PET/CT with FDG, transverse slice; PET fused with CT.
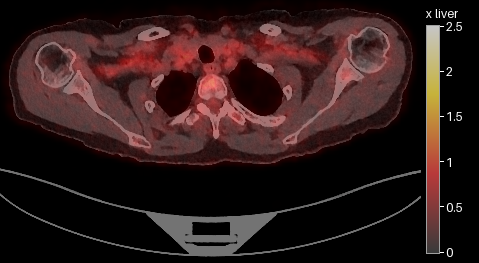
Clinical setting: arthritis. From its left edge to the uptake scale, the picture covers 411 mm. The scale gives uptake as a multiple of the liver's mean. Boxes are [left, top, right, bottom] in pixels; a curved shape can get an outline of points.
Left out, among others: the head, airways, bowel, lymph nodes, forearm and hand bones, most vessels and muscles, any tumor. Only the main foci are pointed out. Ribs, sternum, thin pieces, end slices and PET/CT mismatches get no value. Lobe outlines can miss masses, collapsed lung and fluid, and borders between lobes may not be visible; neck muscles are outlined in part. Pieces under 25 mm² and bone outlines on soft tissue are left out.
Level of the thoracic inlet.
Outlined structures:
- Left upper lobe: [230, 59, 284, 115]; mean uptake 0.2 times the liver's
- Right upper lobe: [154, 70, 196, 117]; mean uptake 0.2 times the liver's
- Left thyroid lobe: [205, 36, 224, 57]; mean uptake 0.5 times the liver's
- Right thyroid lobe: [188, 38, 204, 55]
- Left deep back muscles: [219, 117, 242, 136]; mean uptake 0.3 times the liver's
- Right deep back muscles: [186, 116, 211, 138]; mean uptake 0.4 times the liver's
- Left clavicle: [256, 24, 279, 34]
- Right clavicle: [139, 27, 175, 40]
- Left humerus: [348, 27, 388, 72]; mean uptake 0.2 times the liver's
- Right humerus: [36, 42, 74, 86]; mean uptake 0.2 times the liver's
- Left scapula: outline 346,58 364,73 364,77 346,84 332,108 308,124 295,143 287,143 288,136 298,132 331,103 337,72; mean uptake 0.5 times the liver's
- Right scapula: outline 76,70 89,84 98,108 130,132 143,136 149,144 146,147 131,143 112,121 93,111 80,95 64,92 62,87; mean uptake 0.4 times the liver's
- Vertebrae (parts of two levels): [197, 76, 227, 98] and [220, 98, 244, 123] and [187, 102, 209, 124] and [210, 115, 218, 138]; mean uptake 0.8 times the liver's
- Right ribs: [152, 76, 163, 87] and [146, 100, 155, 112] and [169, 107, 192, 126]
- Left ribs: [256, 63, 272, 73] and [283, 87, 289, 99] and outline 230,97 258,116 283,117 283,119 272,126 250,121 232,104